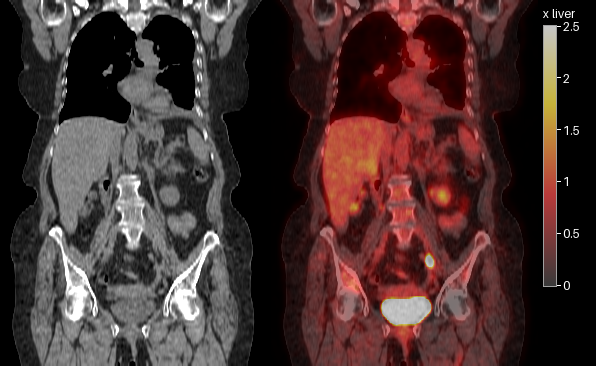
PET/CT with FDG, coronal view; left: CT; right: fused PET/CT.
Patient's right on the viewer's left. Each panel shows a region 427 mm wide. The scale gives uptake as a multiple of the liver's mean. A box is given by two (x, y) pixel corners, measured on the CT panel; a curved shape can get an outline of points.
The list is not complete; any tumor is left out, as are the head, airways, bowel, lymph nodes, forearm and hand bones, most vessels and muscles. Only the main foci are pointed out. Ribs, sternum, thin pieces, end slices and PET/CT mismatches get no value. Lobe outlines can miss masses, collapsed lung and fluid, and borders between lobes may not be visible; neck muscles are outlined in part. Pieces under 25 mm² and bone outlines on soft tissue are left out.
The plane lies in the middle of the trunk.
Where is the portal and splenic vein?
At (167, 141)-(179, 152) and (153, 156)-(163, 165).
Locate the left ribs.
At (153, 0)-(166, 5) and (146, 13)-(148, 18) and (183, 19)-(190, 24) and (192, 31)-(197, 37) and (197, 44)-(201, 52) and (197, 59)-(201, 68) and (197, 72)-(201, 80) and (196, 88)-(199, 96) and (196, 106)-(201, 115) and (203, 128)-(207, 140) and (211, 153)-(212, 159).
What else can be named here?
Right upper lobe: (69, 13)-(135, 62); mean uptake 0.2 times the liver's
Left iliac vein: (143, 225)-(151, 237) and (160, 266)-(169, 274)
Vertebrae (parts of 7 levels): (118, 0)-(127, 2) and (111, 0)-(127, 8) and (141, 0)-(155, 8) and (134, 13)-(142, 15) and (127, 16)-(144, 30) and (122, 175)-(133, 177) and (117, 185)-(141, 202) and (117, 203)-(144, 224) and (122, 228)-(141, 246); mean uptake 0.9 times the liver's
Left upper lobe: (143, 16)-(194, 90) and (189, 103)-(192, 108); mean uptake 0.3 times the liver's
Urinary bladder: (111, 297)-(155, 321); peak above 2.5 times the liver's mean, the top of the scale
Left lower lobe: (173, 88)-(194, 108) and (187, 84)-(189, 87)
Left atrium: (121, 75)-(152, 102); mean uptake 0.8 times the liver's
Left inferior pubic (ischiopubic) ramus: (142, 325)-(149, 337)
Right gluteus minimus: (51, 257)-(64, 309); mean uptake 0.4 times the liver's
Inferior vena cava: (109, 122)-(121, 177); mean uptake 0.9 times the liver's
Right scapula: (73, 6)-(78, 15)
Right iliopsoas: outline (108, 210) (110, 224) (104, 249) (99, 253) (89, 274) (85, 274) (67, 256) (64, 241) (70, 247) (75, 247) (79, 253) (88, 253) (100, 219) (103, 218) and (65, 325)-(77, 337); mean uptake 0.4 times the liver's
Right gluteus medius: (35, 238)-(54, 309); mean uptake 0.4 times the liver's
Right clavicle: (76, 0)-(87, 8)
Liver: (52, 116)-(112, 227) and (122, 125)-(124, 134); mean uptake on this slice 1.0 times the whole liver's mean
Left ilium and acetabulum: outline (208, 231) (213, 231) (213, 234) (217, 235) (218, 243) (204, 257) (195, 285) (196, 296) (185, 296) (183, 293) (182, 296) (178, 296) (174, 302) (170, 303) (167, 315) (164, 315) (164, 303) (170, 288) (176, 278) (196, 262) (202, 252) (204, 238); mean uptake 0.4 times the liver's
Myocardium: (147, 91)-(168, 115)
Left clavicle: (183, 0)-(191, 5)
Right ilium and acetabulum: outline (51, 228) (60, 228) (66, 256) (86, 275) (97, 307) (95, 315) (93, 315) (92, 307) (84, 296) (78, 296) (77, 293) (74, 296) (69, 296) (66, 293) (67, 282) (61, 247) (49, 234); mean uptake 0.8 times the liver's
Aorta: (125, 138)-(138, 171) and (137, 41)-(152, 52); mean uptake 0.8 times the liver's
Left femur: (169, 294)-(199, 321); mean uptake 0.1 times the liver's
Right iliac vein: (101, 225)-(116, 262)
Left gluteus medius: (211, 247)-(227, 302); mean uptake 0.3 times the liver's
Left kidney: (160, 185)-(179, 205); mean uptake 1.3 times the liver's
Left iliopsoas: outline (148, 206) (162, 222) (178, 260) (184, 260) (185, 257) (189, 256) (191, 250) (197, 244) (200, 244) (199, 256) (193, 265) (189, 265) (185, 271) (182, 271) (181, 274) (176, 274) (175, 277) (167, 263) (160, 256) (158, 247) (153, 240) (147, 212) and (189, 322)-(201, 340); mean uptake 0.3 times the liver's
Pulmonary artery: (144, 56)-(155, 65)
Right inferior pubic (ischiopubic) ramus: (111, 325)-(118, 337)
Left gluteus minimus: (199, 263)-(210, 302); mean uptake 0.2 times the liver's
Pancreas: outline (172, 150) (169, 159) (173, 163) (177, 163) (185, 171) (176, 171) (175, 174) (169, 174) (168, 171) (162, 171) (161, 168) (157, 168) (157, 166) (161, 166) (164, 162) (164, 156) (167, 153) (171, 153)
Left humerus: (205, 0)-(229, 21); mean uptake 0.1 times the liver's
Right ribs: (103, 3)-(113, 8) and (120, 13)-(124, 18) and (81, 19)-(89, 27) and (72, 34)-(75, 40) and (66, 47)-(69, 55) and (64, 63)-(66, 71) and (62, 78)-(66, 83) and (54, 125)-(58, 134)
Stomach: (139, 125)-(164, 140); mean uptake 0.7 times the liver's
Spleen: (187, 125)-(208, 162); mean uptake 0.7 times the liver's
Right lower lobe: (59, 56)-(130, 121); mean uptake 0.3 times the liver's
Right femur: (65, 294)-(91, 321); mean uptake 0.3 times the liver's
Right humerus: (41, 0)-(66, 24); mean uptake 0.1 times the liver's
Left scapula: (194, 3)-(200, 8)
Further areas of uptake in the abdomen or pelvis: (154, 257)-(162, 265); peak above 2.5 times the liver's mean, the top of the scale.